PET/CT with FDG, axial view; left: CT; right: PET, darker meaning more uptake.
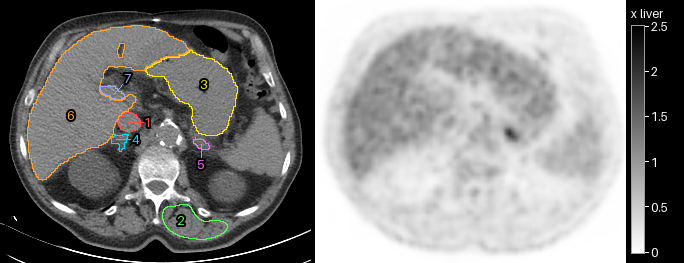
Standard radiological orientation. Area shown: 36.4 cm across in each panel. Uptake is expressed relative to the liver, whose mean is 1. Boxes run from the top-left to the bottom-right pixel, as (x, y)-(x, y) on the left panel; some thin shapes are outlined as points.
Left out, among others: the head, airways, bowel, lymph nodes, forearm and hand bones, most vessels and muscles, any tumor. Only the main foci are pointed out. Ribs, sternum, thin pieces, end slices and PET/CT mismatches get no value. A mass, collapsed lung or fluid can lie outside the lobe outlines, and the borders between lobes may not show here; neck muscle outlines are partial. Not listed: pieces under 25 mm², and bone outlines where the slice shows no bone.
Abdomen.
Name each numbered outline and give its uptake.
1: inferior vena cava, mean uptake 0.8 times the liver's
2: left deep back muscles, mean uptake 0.3 times the liver's
3: stomach, mean uptake 0.9 times the liver's; in or next to it: peak uptake 2.1 times the liver's mean
4: right adrenal gland
5: left adrenal gland
6: liver, here 1.0 times the whole liver's mean
7: portal and splenic vein
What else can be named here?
Spleen: (220, 112)-(282, 175); mean uptake 0.7 times the liver's
Aorta: (156, 122)-(181, 147); mean uptake 0.8 times the liver's
Right deep back muscles: (88, 206)-(151, 234); mean uptake 0.4 times the liver's
Right psoas: (131, 170)-(136, 181)
Vertebra: outline (146, 159) (175, 160) (178, 172) (172, 189) (188, 198) (164, 198) (157, 209) (156, 223) (153, 221) (156, 208) (150, 198) (143, 198) (138, 203) (135, 197) (126, 198) (127, 195) (144, 189) (139, 165); mean uptake 0.7 times the liver's
Right ribs: (25, 91)-(32, 105) and (20, 136)-(25, 155) and (52, 201)-(71, 212) and (105, 207)-(116, 214)
Left ribs: (264, 73)-(274, 85) and (279, 103)-(285, 117) and (283, 153)-(289, 172) and (237, 206)-(257, 216) and (198, 208)-(209, 216)